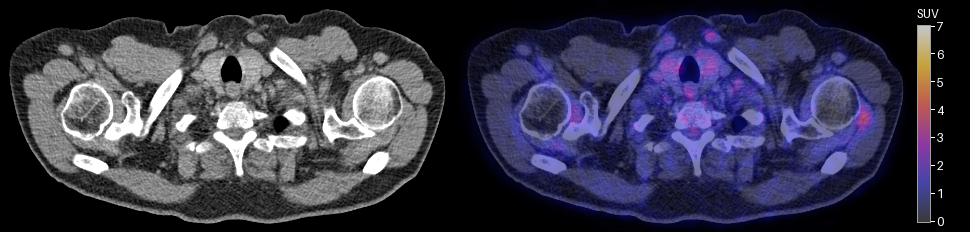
18F-FDG PET/CT, axial slice; left: CT; right: fused PET/CT.
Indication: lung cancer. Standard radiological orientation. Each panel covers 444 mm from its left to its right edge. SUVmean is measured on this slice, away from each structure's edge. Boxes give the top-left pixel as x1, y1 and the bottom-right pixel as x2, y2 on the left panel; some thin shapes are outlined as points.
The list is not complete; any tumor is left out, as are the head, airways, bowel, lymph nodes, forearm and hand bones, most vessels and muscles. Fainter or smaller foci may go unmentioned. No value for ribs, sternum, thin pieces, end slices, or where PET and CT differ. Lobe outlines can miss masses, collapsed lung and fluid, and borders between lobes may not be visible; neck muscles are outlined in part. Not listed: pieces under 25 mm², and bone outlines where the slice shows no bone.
Level of the thoracic inlet.
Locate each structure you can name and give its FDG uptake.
[{"structure": "left upper lobe", "location": "x1=276 y1=118 x2=284 y2=128"}, {"structure": "left thyroid lobe", "location": "x1=242 y1=56 x2=260 y2=89", "uptake": "SUVmean about 2.0"}, {"structure": "right thyroid lobe", "location": "x1=202 y1=59 x2=221 y2=92", "uptake": "SUVmean about 1.9"}, {"structure": "left deep back muscles", "location": "x1=244 y1=147 x2=273 y2=174", "uptake": "SUVmean about 0.9"}, {"structure": "right deep back muscles", "location": "x1=202 y1=144 x2=230 y2=173", "uptake": "SUVmean about 1.0"}, {"structure": "left clavicle", "location": "outline 275,48 296,65 305,79 305,85 271,58 270,53", "uptake": "SUVmean about 0.9"}, {"structure": "right clavicle", "location": "outline 178,70 181,71 179,82 141,136 154,96", "uptake": "SUVmean about 0.8"}, {"structure": "left humerus", "location": "x1=352 y1=77 x2=401 y2=131", "uptake": "SUVmean about 0.5"}, {"structure": "right humerus", "location": "x1=61 y1=83 x2=112 y2=140", "uptake": "SUVmean about 0.5"}, {"structure": "left scapula", "location": "x1=323 y1=108 x2=376 y2=142 and x1=364 y1=152 x2=389 y2=174", "uptake": "SUVmean about 1.0"}, {"structure": "right scapula", "location": "x1=100 y1=93 x2=143 y2=140 and x1=74 y1=154 x2=107 y2=173", "uptake": "SUVmean about 1.1"}, {"structure": "vertebrae (parts of two levels)", "location": "x1=218 y1=107 x2=252 y2=128 and outline 216,132 221,132 233,141 241,140 248,132 255,134 244,146 241,154 240,166 243,171 240,174 236,170 230,149 214,137 and x1=254 y1=138 x2=272 y2=151 and x1=196 y1=143 x2=209 y2=151", "uptake": "SUVmean about 1.8"}, {"structure": "right ribs", "location": "x1=176 y1=115 x2=195 y2=131 and x1=189 y1=143 x2=194 y2=149"}, {"structure": "left ribs", "location": "x1=284 y1=110 x2=304 y2=123 and x1=254 y1=113 x2=264 y2=117 and x1=268 y1=135 x2=306 y2=146"}]
A focus of increased uptake lies in the left arm or shoulder, at x1=403 y1=115 x2=408 y2=121; peak SUV 3.6 in this picture.